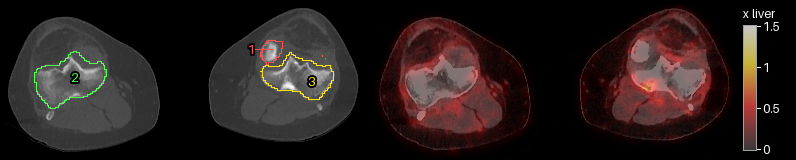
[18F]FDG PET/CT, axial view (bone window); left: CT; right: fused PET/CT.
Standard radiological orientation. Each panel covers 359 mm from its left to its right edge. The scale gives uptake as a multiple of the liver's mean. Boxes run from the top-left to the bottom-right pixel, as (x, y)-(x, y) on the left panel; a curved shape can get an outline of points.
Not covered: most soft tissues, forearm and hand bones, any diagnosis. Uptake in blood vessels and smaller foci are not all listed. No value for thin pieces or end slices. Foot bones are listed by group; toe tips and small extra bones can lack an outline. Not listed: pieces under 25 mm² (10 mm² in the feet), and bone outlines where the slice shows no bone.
Level of the knees.
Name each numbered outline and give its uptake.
1: left femur
2: right tibia, mean uptake 0.1 times the liver's
3: left tibia, mean uptake 0.1 times the liver's
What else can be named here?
Left fibula: (317, 103)-(322, 110)
Right fibula: (45, 109)-(55, 119)